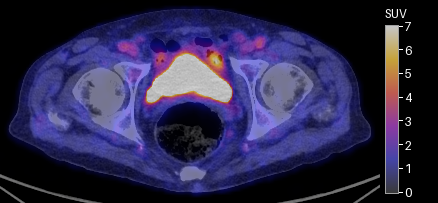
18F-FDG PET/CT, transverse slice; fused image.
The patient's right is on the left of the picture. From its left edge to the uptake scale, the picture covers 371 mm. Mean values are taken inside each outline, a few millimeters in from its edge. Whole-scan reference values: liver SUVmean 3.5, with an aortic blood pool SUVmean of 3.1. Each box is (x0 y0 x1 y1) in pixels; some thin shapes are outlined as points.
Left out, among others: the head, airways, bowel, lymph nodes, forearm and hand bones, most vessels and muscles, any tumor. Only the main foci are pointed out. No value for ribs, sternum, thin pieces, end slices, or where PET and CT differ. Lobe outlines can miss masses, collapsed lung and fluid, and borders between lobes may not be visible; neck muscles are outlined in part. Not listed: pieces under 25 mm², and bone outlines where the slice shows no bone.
Pelvic level.
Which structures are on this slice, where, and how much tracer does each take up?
Bladder (151 47 229 99): peak above the display maximum of SUV 7. Left external iliac or femoral artery: (254 37 266 48). Right external iliac or femoral artery: (118 41 128 51). The left external iliac or femoral vein is at (241 41 254 52). The right external iliac or femoral vein is at (127 45 138 56). Left gluteus maximus outline 340,120 346,124 344,132 326,143 245,171 221,172 255,149: mean SUV 1.1. Right gluteus maximus, outline 40,128 63,135 92,137 128,150 160,168 167,177 158,178 121,162 59,145 40,136, mean SUV 1.1. The right gluteus medius is at (31 81 54 124), mean SUV 1.0. Right gluteus minimus: (50 98 58 112). Left iliopsoas muscle, (264 41 295 60), mean SUV 1.4. The right iliopsoas muscle is at (85 45 118 63), mean SUV 1.3. The left pelvic bone around the acetabulum is at outline 232,58 265,61 268,65 255,83 256,95 263,104 290,115 253,139 247,138 253,122 249,89 234,70, mean SUV 1.4. The right pelvic bone around the acetabulum is at outline 123,62 149,65 137,84 132,109 138,141 94,121 96,116 115,109 128,89 114,70 115,65, mean SUV 1.3. The coccyx or lowest sacrum is at (180 167 203 179). Left femur, (260 63 312 113), mean SUV 0.5. Right femur (72 67 124 116) and (50 115 65 126): mean SUV 0.5.